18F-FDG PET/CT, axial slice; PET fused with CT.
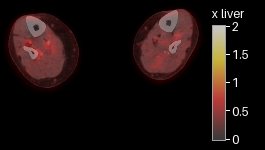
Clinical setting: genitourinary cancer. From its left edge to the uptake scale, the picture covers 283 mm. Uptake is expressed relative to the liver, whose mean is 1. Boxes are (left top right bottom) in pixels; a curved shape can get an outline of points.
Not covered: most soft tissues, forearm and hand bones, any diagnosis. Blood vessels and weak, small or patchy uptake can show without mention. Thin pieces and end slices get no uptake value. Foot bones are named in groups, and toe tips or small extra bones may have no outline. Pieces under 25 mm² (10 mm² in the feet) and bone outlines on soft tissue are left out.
The slice passes through the lower legs.
| Structure | Location | Uptake |
|---|---|---|
| left fibula | (169 40 179 52) | - |
| right fibula | (24 46 37 58) | - |
| left tibia | (159 10 177 32) | mean uptake 0.1 times the liver's |
| right tibia | (26 16 45 36) | mean uptake 0.1 times the liver's |